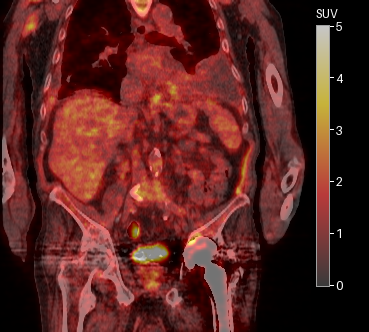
[18F]FDG PET/CT, coronal reformat; fused image.
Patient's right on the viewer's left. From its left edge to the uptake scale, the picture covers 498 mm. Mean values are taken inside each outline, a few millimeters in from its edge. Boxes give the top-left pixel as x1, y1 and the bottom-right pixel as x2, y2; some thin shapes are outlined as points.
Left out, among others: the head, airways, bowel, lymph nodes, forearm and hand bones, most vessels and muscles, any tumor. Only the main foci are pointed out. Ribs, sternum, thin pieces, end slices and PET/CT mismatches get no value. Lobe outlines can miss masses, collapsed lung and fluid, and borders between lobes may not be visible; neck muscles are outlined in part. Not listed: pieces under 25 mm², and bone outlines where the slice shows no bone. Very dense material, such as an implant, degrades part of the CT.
The plane lies in the middle of the trunk.
| Structure | Location | Uptake |
|---|---|---|
| urinary bladder | x1=135 y1=263 x2=162 y2=275 | peak SUV 2.8 in this picture |
| liver | x1=48 y1=94 x2=122 y2=202 and x1=132 y1=109 x2=137 y2=127 | SUVmean about 2.0 |
| left lower lobe | x1=184 y1=64 x2=189 y2=72 | - |
| right lower lobe | x1=59 y1=51 x2=125 y2=100 | SUVmean about 0.6, well below the liver |
| left upper lobe | x1=159 y1=0 x2=219 y2=72 | SUVmean about 0.5, well below the liver |
| right upper lobe | x1=63 y1=0 x2=129 y2=53 | SUVmean about 0.5, well below the liver |
| pancreas | x1=188 y1=131 x2=209 y2=142 | SUVmean about 1.6, below the liver |
| spleen | x1=193 y1=101 x2=240 y2=147 | SUVmean about 1.9, similar to the liver |
| stomach | x1=163 y1=103 x2=196 y2=128 | SUVmean about 1.6, below the liver |
| myocardium | x1=166 y1=68 x2=182 y2=89 | - |
| left atrium | x1=127 y1=51 x2=167 y2=82 | SUVmean about 1.6, below the liver |
| right atrium | x1=127 y1=77 x2=138 y2=87 | - |
| aorta | x1=152 y1=6 x2=170 y2=25 and x1=148 y1=150 x2=161 y2=175 | SUVmean about 1.6, below the liver |
| left iliac artery | x1=165 y1=197 x2=180 y2=215 and x1=182 y1=219 x2=187 y2=232 | SUVmean about 1.3, below the liver |
| left iliac vein | x1=154 y1=195 x2=167 y2=211 and x1=174 y1=223 x2=180 y2=232 | - |
| right iliac vein | x1=121 y1=195 x2=132 y2=222 | SUVmean about 1.4, below the liver |
| inferior vena cava | x1=118 y1=77 x2=142 y2=145 and x1=131 y1=154 x2=145 y2=181 | SUVmean about 1.5, below the liver |
| portal and splenic vein | x1=176 y1=133 x2=183 y2=138 | - |
| pulmonary artery | x1=161 y1=24 x2=179 y2=37 | SUVmean about 1.4, below the liver |
| left gluteus medius | x1=237 y1=212 x2=248 y2=239 | SUVmean about 0.7 |
| right gluteus medius | x1=44 y1=212 x2=64 y2=262 | SUVmean about 0.9 |
| left gluteus minimus | x1=224 y1=212 x2=236 y2=245 | SUVmean about 0.6 |
| right gluteus minimus | x1=61 y1=208 x2=79 y2=254 | SUVmean about 0.8 |
| left iliopsoas | outline 230,199 226,207 215,217 210,218 193,230 190,228 187,214 185,213 187,206 195,208 203,214 208,210 217,208 220,204 227,203 | SUVmean about 1.1 |
| right iliopsoas | x1=71 y1=180 x2=123 y2=226 | SUVmean about 1.2 |
| left hip bone | outline 239,193 245,193 248,197 248,202 239,205 225,219 219,233 222,238 220,243 216,243 215,247 202,245 194,248 189,258 184,260 183,251 190,233 215,218 and x1=180 y1=266 x2=182 y2=277 | SUVmean about 1.5 |
| left inferior pubic (ischiopubic) ramus and ischium | x1=165 y1=287 x2=180 y2=307 | SUVmean about 0.9 |
| right ilium, acetabulum and ischium | outline 55,186 62,188 69,197 70,202 80,212 83,212 85,216 93,219 106,229 114,248 123,286 133,294 133,299 128,305 124,305 121,301 120,303 117,297 118,291 115,281 103,275 107,265 105,257 98,250 84,250 80,247 82,245 82,229 79,223 61,203 49,198 49,193 | SUVmean about 1.3 |
| left femur | x1=183 y1=240 x2=232 y2=331 | SUVmean about 0.4 |
| right femur | x1=57 y1=248 x2=108 y2=331 | SUVmean about 1.0 |
| left humerus | x1=266 y1=64 x2=281 y2=106 | SUVmean about 1.0 |
| right humerus | x1=2 y1=137 x2=14 y2=187 | SUVmean about 0.8 |
| right scapula | x1=51 y1=0 x2=58 y2=3 | - |
| vertebrae (parts of three levels) | x1=131 y1=0 x2=136 y2=1 and x1=147 y1=0 x2=151 y2=1 and x1=132 y1=0 x2=149 y2=14 and x1=131 y1=193 x2=160 y2=196 | SUVmean about 2.5 |
| right ribs | x1=65 y1=6 x2=71 y2=18 and x1=58 y1=30 x2=64 y2=40 and x1=52 y1=51 x2=58 y2=65 and x1=44 y1=75 x2=50 y2=91 and x1=40 y1=105 x2=44 y2=119 and x1=40 y1=131 x2=44 y2=142 | - |
| left ribs | x1=209 y1=0 x2=215 y2=8 and x1=218 y1=19 x2=223 y2=29 and x1=223 y1=39 x2=228 y2=52 and x1=232 y1=66 x2=239 y2=80 and x1=242 y1=98 x2=246 y2=113 and x1=243 y1=124 x2=247 y2=132 | - |
Focal uptake at the level of the chest, 17 cm right of the midline, at x1=27 y1=23 x2=33 y2=29: peak SUV 3.4 in this picture.
There is also increased uptake at x1=134 y1=229 x2=137 y2=235 (peak SUV 4.6 in this picture), outside the named organs. Uptake is also increased at x1=134 y1=246 x2=166 y2=260 (peak over SUV 5, where the scale ends).